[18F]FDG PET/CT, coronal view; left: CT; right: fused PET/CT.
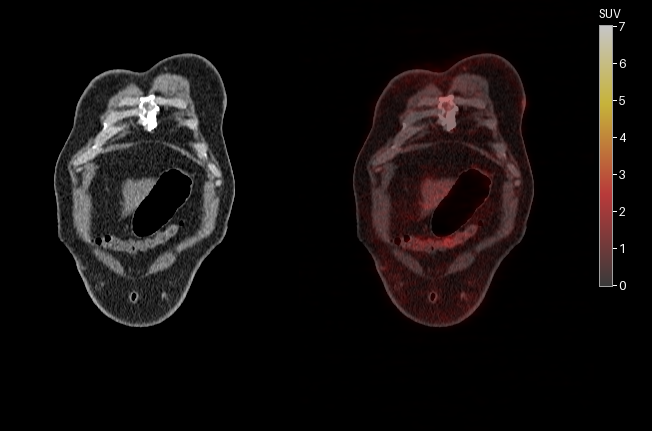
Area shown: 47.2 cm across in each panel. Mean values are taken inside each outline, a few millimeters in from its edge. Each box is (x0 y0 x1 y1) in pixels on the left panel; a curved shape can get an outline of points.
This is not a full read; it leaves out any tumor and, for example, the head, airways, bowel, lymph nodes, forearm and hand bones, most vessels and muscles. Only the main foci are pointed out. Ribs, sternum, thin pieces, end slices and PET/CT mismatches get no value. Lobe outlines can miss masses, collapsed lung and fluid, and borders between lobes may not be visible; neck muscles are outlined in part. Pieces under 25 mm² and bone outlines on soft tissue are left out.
The plane lies in the front part of the trunk.
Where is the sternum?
At (138 94 157 130).
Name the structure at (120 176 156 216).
Liver.
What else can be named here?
Stomach: (131 167 193 237)